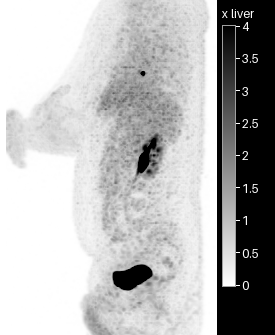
FDG PET of the trunk, maximum intensity projection, lateral view, front of the body on the left, from the shoulders to the upper thighs; darker means more uptake.
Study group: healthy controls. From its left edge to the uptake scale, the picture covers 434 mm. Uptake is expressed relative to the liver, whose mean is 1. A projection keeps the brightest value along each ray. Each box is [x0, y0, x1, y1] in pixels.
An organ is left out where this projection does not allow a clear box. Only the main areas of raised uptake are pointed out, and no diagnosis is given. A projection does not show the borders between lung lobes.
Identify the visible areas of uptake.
[{"structure": "liver", "location": "[93, 75, 179, 150]", "uptake": "projected value about 1.5 x the liver's mean"}, {"structure": "urinary bladder", "location": "[110, 263, 156, 290]", "uptake": "peak above 4 times the liver's mean, the top of the scale"}, {"structure": "kidney region", "location": "[128, 130, 167, 183]", "uptake": "peak above 4 times the liver's mean, the top of the scale"}]
Focal uptake in or next to an arm or hand, at [140, 70, 145, 76]: peak above 4 times the liver's mean, the top of the scale.